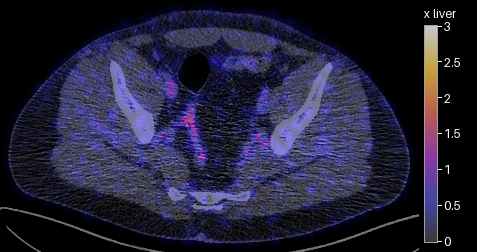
[18F]FDG PET/CT, axial slice; PET fused with CT.
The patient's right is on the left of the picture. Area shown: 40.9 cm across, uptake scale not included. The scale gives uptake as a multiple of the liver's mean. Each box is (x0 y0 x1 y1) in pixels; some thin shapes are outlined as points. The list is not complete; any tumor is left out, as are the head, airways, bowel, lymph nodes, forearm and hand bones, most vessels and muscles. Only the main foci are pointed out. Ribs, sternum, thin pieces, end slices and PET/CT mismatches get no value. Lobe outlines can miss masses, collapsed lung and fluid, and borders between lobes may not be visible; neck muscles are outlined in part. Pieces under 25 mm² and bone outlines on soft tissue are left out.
Pelvis.
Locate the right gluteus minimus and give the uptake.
Outline 97,59 107,67 111,94 124,113 130,132 109,115 100,100 95,77; about 0.3 x liver.
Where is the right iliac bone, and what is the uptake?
Outline 111,61 121,67 128,91 153,119 153,135 147,143 138,140 131,122 115,100 109,69; about 0.5 x liver.
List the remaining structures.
Left gluteus maximus: (248 149 367 215); about 0.2 x liver
Left gluteus medius: (294 76 367 161); about 0.3 x liver
Left gluteus minimus: (308 73 344 132); about 0.3 x liver
Right external iliac artery: (162 73 170 80)
Left external iliac vein: (257 95 267 112)
Right iliopsoas muscle: (112 47 164 111); about 0.2 x liver
Left external iliac artery: (262 87 270 95)
Right gluteus maximus: (57 133 168 212); about 0.2 x liver
Sacrum: (191 192 248 209) and (168 187 185 200); about 0.3 x liver
Left iliopsoas muscle: (266 59 322 120); about 0.2 x liver
Right gluteus medius: (60 64 111 138); about 0.3 x liver
Right external iliac vein: (165 81 178 97)
Left iliac bone: outline 328,62 331,69 322,87 318,111 294,138 290,148 284,154 275,154 271,146 275,127 306,100; about 0.5 x liver